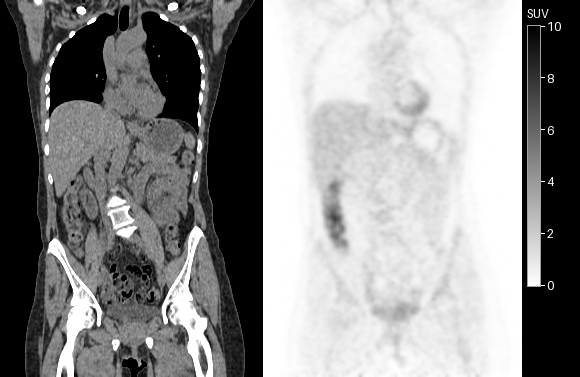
PET/CT with FDG, coronal reformat; CT on the left, PET in inverted gray scale on the right.
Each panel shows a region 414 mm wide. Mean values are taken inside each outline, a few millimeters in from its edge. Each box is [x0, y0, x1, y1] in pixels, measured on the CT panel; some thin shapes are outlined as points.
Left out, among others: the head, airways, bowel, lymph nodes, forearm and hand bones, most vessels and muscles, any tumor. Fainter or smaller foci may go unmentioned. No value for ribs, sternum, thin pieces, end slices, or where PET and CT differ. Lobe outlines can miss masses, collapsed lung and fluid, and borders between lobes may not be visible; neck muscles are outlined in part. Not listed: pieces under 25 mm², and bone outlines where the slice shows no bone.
The plane lies in the middle of the trunk.
Left adrenal gland at [132, 158, 138, 164]. Urinary bladder [107, 306, 156, 320]: peak SUV 3.8 in this picture. The liver is at [48, 101, 124, 196], SUVmean 2.0. The left lower lobe is at [159, 92, 197, 130], SUVmean 0.4. The right lower lobe is at [49, 84, 101, 112], SUVmean 0.4. The right middle lobe is at [50, 62, 104, 89], SUVmean 0.3. Left upper lobe, [142, 13, 199, 98], SUVmean 0.4. The right upper lobe is at [55, 15, 115, 67], SUVmean 0.3. Pancreas [137, 144, 175, 162]: SUVmean 1.8. Spleen [184, 131, 195, 147]: SUVmean 1.6. Stomach [132, 118, 182, 155]: SUVmean 1.3. Myocardium, outline 149,88 158,90 164,96 164,108 157,115 144,117 135,112 133,107 141,111 153,111 159,106 160,102 157,96 149,91, peak SUV 4.1 in this picture. Left atrium, [119, 77, 146, 104], SUVmean 1.5. Right atrium [104, 83, 125, 110]: SUVmean 1.1. Left ventricle, [135, 90, 159, 110], SUVmean 2.0. The aorta is at [116, 30, 146, 65] and [108, 141, 128, 185], SUVmean 1.4. The left iliac artery is at [156, 266, 160, 273]. Right iliac artery at [106, 242, 112, 250] and [97, 272, 100, 275]. Left iliac vein: [130, 234, 141, 247] and [158, 274, 164, 286]. Right common iliac vein: [105, 225, 113, 241]. Right iliac vein: [97, 276, 101, 286]. The inferior vena cava is at [93, 144, 109, 207] and [104, 101, 118, 119], SUVmean 1.3. The pulmonary artery is at [124, 51, 146, 68], SUVmean 1.2. Left gluteus medius [196, 238, 215, 307]: SUVmean 0.9. The right gluteus medius is at [44, 255, 58, 314], SUVmean 0.7. The left gluteus minimus is at [190, 259, 205, 308], SUVmean 0.9. Right gluteus minimus, [59, 263, 70, 308], SUVmean 0.9. Left iliopsoas outline 132,201 138,204 151,219 159,236 165,264 178,257 182,252 184,242 186,240 187,242 185,262 170,284 166,284 156,264 141,245 137,219 133,217 130,211 130,203: SUVmean 0.8. The left psoas is at [127, 195, 129, 198]. Right iliopsoas [66, 229, 101, 290]: SUVmean 0.8. Left ilium and acetabulum outline 194,225 200,229 202,235 195,244 192,260 190,261 187,288 192,299 189,301 177,301 172,307 166,308 164,311 165,323 163,322 161,306 186,262 189,236: SUVmean 1.6. The left inferior pubic (ischiopubic) ramus is at [144, 338, 151, 348]. Right ilium and acetabulum outline 53,238 58,240 68,265 89,289 101,309 99,325 97,325 97,317 92,310 90,312 87,308 76,308 71,305 71,298 73,297 71,281 63,264 50,250 48,252 49,242: SUVmean 1.4. Right inferior pubic (ischiopubic) ramus at [112, 339, 118, 350]. The left clavicle is at [168, 4, 176, 8]. Right clavicle at [77, 6, 84, 14]. Left femur, [169, 300, 212, 376], SUVmean 1.1. Right femur, [56, 306, 93, 376], SUVmean 1.1. The right humerus is at [34, 0, 40, 5]. The vertebrae (parts of three levels) are at [107, 197, 124, 205] and [108, 206, 132, 228] and [118, 227, 134, 235], SUVmean 1.9. The right ribs are at [88, 19, 95, 23] and [69, 32, 73, 37] and [57, 43, 60, 50] and [50, 58, 53, 67] and [45, 73, 48, 82] and [45, 86, 48, 95] and [46, 98, 49, 108] and [45, 118, 48, 130] and [44, 144, 47, 155] and [48, 174, 51, 183]. Left ribs: [160, 15, 166, 20] and [179, 26, 185, 31] and [191, 36, 196, 44] and [197, 51, 201, 57] and [200, 66, 203, 72] and [201, 81, 203, 89] and [198, 94, 201, 104] and [197, 113, 199, 125] and [197, 139, 200, 151] and [194, 171, 196, 181].
There is increased uptake outside the named organs at [62, 203, 82, 245] (peak SUV 7.5 in this picture). Uptake is also increased at [66, 182, 74, 192] (peak SUV 5.2 in this picture).